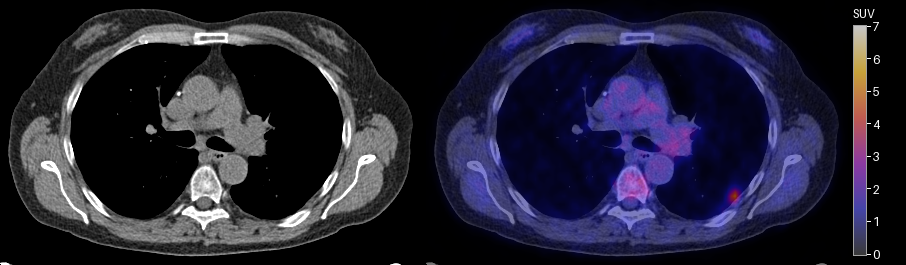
FDG PET/CT, axial slice; CT on the left, PET fused with CT on the right.
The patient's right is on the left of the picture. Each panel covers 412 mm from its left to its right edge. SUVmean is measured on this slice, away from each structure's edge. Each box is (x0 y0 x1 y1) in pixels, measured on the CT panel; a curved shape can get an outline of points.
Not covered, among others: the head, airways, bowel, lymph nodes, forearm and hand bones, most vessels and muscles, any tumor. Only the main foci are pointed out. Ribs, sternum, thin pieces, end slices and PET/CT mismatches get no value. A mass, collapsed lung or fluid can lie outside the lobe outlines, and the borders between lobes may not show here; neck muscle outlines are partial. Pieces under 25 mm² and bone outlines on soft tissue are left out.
Thoracic level.
| Structure | Location | Uptake |
|---|---|---|
| lower lobe of the left lung | (231 156 325 218) | mean SUV 0.6 |
| lower lobe of the right lung | (82 147 198 218) | mean SUV 0.5 |
| upper lobe of the left lung | (222 45 342 177) | mean SUV 0.4 |
| upper lobe of the right lung | (71 44 208 170) | mean SUV 0.5 |
| aorta | (183 76 218 109) and (219 153 247 184) | mean SUV 1.7 |
| pulmonary artery | outline 228,87 238,98 239,120 261,139 262,149 258,153 248,153 237,147 229,141 221,126 173,127 179,122 198,121 212,113 219,103 220,94 | mean SUV 1.9 |
| left paraspinal muscles | (209 221 244 240) | mean SUV 0.9 |
| right paraspinal muscles | (165 218 198 238) | mean SUV 0.9 |
| left scapula | outline 368,154 373,155 374,159 359,168 353,186 327,210 323,217 323,213 330,203 338,198 353,182 359,159 | - |
| right scapula | outline 44,161 51,161 55,164 66,195 72,204 86,216 86,221 64,196 57,175 41,165 | - |
| sternum | (194 32 228 43) | - |
| vertebra | (191 167 221 203) and (182 207 228 227) | mean SUV 2.2 |
| right ribs | (116 44 134 55) and (68 85 81 112) and (65 141 73 164) and (83 190 110 217) | - |
| left ribs | (320 68 338 93) and (342 122 350 147) and (320 171 336 197) and (279 211 309 226) | - |